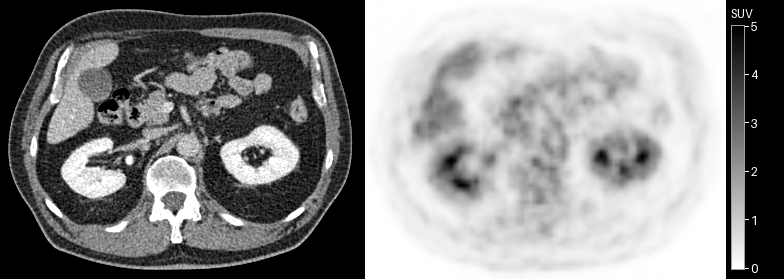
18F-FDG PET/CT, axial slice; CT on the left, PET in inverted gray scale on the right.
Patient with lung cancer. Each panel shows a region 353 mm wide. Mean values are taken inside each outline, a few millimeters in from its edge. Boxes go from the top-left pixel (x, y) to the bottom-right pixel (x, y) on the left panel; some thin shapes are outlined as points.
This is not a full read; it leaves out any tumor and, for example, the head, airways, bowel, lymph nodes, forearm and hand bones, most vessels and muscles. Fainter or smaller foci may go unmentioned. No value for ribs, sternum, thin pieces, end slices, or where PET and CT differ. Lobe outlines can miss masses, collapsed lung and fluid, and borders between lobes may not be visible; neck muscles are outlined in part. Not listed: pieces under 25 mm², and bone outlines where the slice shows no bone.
Abdomen.
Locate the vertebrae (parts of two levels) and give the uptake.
At (146, 156) to (199, 220) and (160, 209) to (190, 241); SUVmean 1.8.
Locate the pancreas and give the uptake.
At (140, 92) to (169, 123); SUVmean 2.2, similar to the liver.
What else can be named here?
Right ribs: (51, 95) to (57, 101) and (31, 136) to (36, 154) and (45, 199) to (61, 217) and (105, 222) to (125, 231)
Right deep back muscles: (85, 219) to (169, 252); SUVmean 0.8
Left ribs: (316, 92) to (324, 104) and (327, 150) to (332, 168) and (287, 207) to (304, 220) and (223, 215) to (242, 225)
Liver: outline (106, 41) (115, 42) (118, 47) (116, 57) (101, 68) (86, 68) (78, 75) (79, 91) (93, 104) (92, 120) (70, 137) (49, 143) (46, 140) (49, 121) (62, 98) (69, 75) (85, 53); SUVmean 2.4
Inferior vena cava: (143, 129) to (164, 138)
Aorta: (177, 133) to (199, 155); SUVmean 1.7, below the liver
Gallbladder: (79, 69) to (112, 100); SUVmean 1.1, below the liver
Right kidney: (62, 138) to (125, 197); SUVmean 2.9, above the liver
Left kidney: (220, 125) to (298, 183); SUVmean 2.7, similar to the liver
Left deep back muscles: (185, 215) to (266, 248); SUVmean 0.6
Increased uptake in or close to the left kidney lies at (232, 151) to (241, 162) and (272, 151) to (282, 162); highest among them: peak above SUV 5, the top of the scale. On PET there is increased uptake at (80, 155) to (91, 168) and (89, 179) to (104, 188), in or next to the right kidney (brightest of these: peak above SUV 5, the top of the scale).